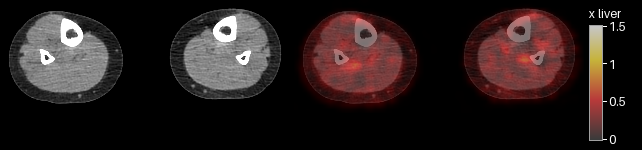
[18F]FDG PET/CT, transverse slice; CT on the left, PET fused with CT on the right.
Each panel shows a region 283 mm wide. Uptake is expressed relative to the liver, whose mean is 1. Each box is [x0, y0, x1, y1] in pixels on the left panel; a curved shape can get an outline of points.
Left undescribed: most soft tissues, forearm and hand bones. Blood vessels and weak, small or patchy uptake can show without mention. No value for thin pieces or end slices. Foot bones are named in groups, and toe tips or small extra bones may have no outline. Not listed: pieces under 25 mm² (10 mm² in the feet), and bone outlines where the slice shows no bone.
Lower legs.
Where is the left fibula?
At [236, 50, 250, 64].
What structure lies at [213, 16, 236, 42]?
Left tibia, mean uptake 0.1 times the liver's.
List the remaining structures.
Right fibula: [40, 49, 53, 64]
Right tibia: [60, 18, 82, 47]; mean uptake 0.1 times the liver's